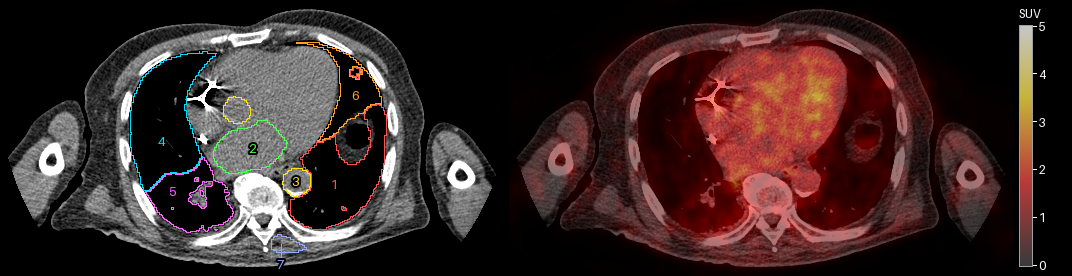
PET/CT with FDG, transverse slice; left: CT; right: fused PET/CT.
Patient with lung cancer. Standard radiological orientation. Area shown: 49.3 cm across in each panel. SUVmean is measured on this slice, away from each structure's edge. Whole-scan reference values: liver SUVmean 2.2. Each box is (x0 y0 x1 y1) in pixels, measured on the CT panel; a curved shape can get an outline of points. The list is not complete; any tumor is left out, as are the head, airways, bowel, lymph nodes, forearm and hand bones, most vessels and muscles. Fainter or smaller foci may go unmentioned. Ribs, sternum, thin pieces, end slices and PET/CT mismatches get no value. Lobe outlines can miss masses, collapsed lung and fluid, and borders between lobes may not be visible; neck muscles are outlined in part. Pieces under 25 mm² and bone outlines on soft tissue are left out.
Thoracic level.
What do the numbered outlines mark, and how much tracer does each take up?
1: left lower lobe, SUVmean about 0.8, well below the liver
2: left atrium, SUVmean about 1.7, below the liver
3: aorta, SUVmean about 1.7, below the liver
4: right middle lobe, SUVmean about 0.5, well below the liver
5: right lower lobe, SUVmean about 0.9, below the liver
6: left upper lobe, SUVmean about 0.8, well below the liver
7: left deep back muscles, SUVmean about 0.8
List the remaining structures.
Myocardium: outline 300,48 316,48 330,57 336,71 336,90 326,124 309,143 291,147 288,142 301,136 319,113 325,90 322,65 316,59 302,56 282,71 269,95 257,96 254,90 283,57; SUVmean about 1.8, below the liver
Right atrium: (187 87 221 135); SUVmean about 1.7, below the liver
Left ventricle: (253 57 324 141); SUVmean about 2.2, similar to the liver
Right ventricle: (216 50 286 90); SUVmean about 1.6, below the liver
Right deep back muscles: (228 234 259 252); SUVmean about 0.9
Left humerus: (448 160 474 188); SUVmean about 0.7
Right humerus: (39 143 63 175); SUVmean about 0.8
Sternum: (231 30 266 45)
Vertebrae (parts of two levels): outline 253,174 259,174 275,182 281,191 281,201 277,191 265,184 264,181 254,183 251,180 250,189 245,189 241,193 242,196 244,194 243,203 241,193 244,186 247,187 246,183 and (268 216 279 227) and (248 219 259 227) and (251 228 275 243)
Right ribs: (139 53 169 75) and (122 93 130 121) and (120 139 130 170) and outline 134,184 141,188 152,205 155,211 153,221 156,224 150,220 150,217 140,206 134,192 and outline 241,210 246,212 247,220 232,238 222,243 195,244 197,239 228,229 239,218
Left ribs: (319 36 352 53) and (368 62 384 89) and (388 104 396 135) and (382 148 395 189) and outline 283,207 295,223 309,230 355,230 347,236 330,240 301,240 280,220